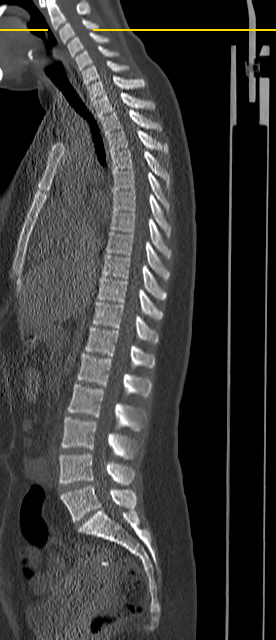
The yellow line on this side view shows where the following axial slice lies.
Level: C3.
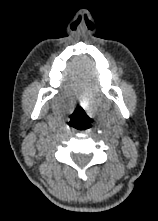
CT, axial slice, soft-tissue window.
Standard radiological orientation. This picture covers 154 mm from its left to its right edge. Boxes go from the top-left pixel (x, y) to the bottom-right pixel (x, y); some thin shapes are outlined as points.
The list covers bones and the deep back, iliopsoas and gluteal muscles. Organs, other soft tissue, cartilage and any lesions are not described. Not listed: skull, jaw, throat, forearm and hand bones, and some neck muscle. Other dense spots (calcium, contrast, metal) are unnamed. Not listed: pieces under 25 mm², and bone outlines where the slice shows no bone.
C3 vertebra at outline (72, 138) (102, 141) (108, 147) (102, 150) (105, 160) (89, 166) (94, 158) (93, 152) (69, 151) (69, 158) (83, 170) (85, 180) (78, 175) (76, 167) (55, 157) (58, 147) (65, 148) (67, 144) (63, 142).